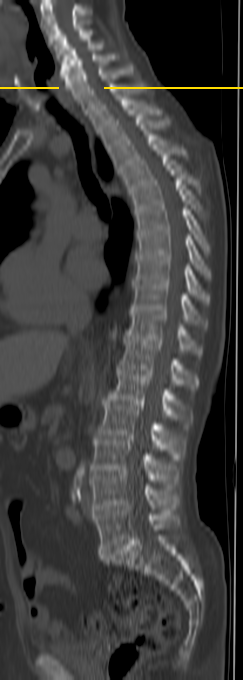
Sagittal CT along the spine; the yellow line, broken over the vertebra, marks the level of the next picture.
The slice is at C7.
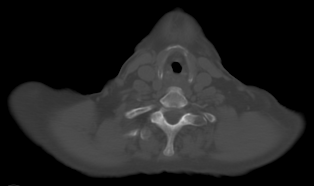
Transverse CT slice, bone window.
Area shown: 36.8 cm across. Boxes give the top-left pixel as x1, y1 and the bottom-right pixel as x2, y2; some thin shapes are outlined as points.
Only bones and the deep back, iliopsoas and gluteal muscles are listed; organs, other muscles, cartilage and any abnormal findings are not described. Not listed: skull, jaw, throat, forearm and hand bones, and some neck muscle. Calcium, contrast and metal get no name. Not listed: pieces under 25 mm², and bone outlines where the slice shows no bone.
Anatomy:
C7 vertebra: x1=160 y1=88 x2=187 y2=107
Part of T1: outline 162,108 165,110 162,113 164,119 172,125 186,113 202,114 206,121 200,126 189,123 183,125 173,137 171,155 163,153 168,141 167,134 149,118 152,113
Part of T2: x1=141 y1=128 x2=149 y2=139
Left 1st rib: x1=204 y1=114 x2=214 y2=121
Right 1st rib: x1=126 y1=105 x2=153 y2=117
Right 2nd rib: x1=130 y1=131 x2=136 y2=135
Left deep back muscles: x1=177 y1=128 x2=201 y2=153
Right deep back muscles: x1=141 y1=128 x2=163 y2=152